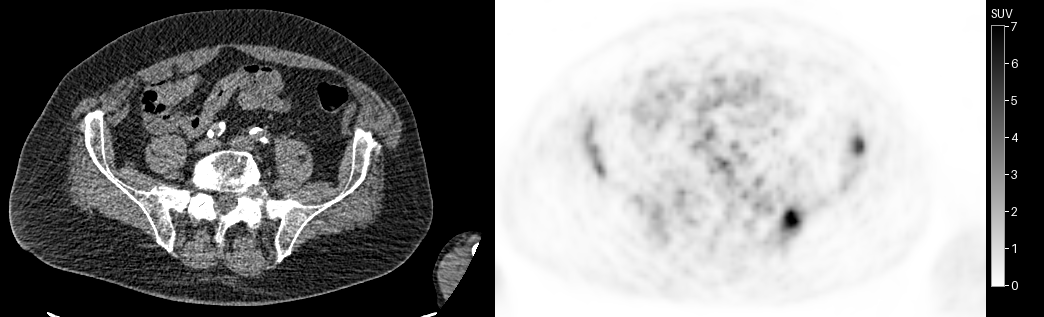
18F-FDG PET/CT, axial view; CT on the left, PET in inverted gray scale on the right.
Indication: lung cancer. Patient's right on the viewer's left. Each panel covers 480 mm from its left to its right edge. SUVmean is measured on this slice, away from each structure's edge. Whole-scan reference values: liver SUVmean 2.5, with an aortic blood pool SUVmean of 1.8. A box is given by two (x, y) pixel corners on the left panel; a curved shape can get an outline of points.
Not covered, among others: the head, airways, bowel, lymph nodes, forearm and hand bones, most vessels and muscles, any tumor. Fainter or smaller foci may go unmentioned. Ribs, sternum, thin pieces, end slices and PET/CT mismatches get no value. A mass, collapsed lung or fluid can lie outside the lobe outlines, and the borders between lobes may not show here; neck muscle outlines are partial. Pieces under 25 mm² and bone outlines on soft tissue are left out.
Pelvic level.
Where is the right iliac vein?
At (195, 140)-(216, 152).
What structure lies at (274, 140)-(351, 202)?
Left iliopsoas muscle, mean SUV 0.7.
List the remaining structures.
Right iliacus muscle: (107, 141)-(111, 155)
Right iliac bone: outline (95, 109) (103, 112) (103, 154) (109, 170) (138, 191) (157, 189) (161, 201) (168, 206) (174, 229) (171, 251) (156, 242) (155, 231) (144, 211) (93, 162) (86, 147) (84, 119); mean SUV 1.8
Left iliac artery: (249, 127)-(271, 143)
Left paraspinal muscles: (229, 230)-(271, 274); mean SUV 0.7
Sacrum: (159, 188)-(206, 211) and (265, 200)-(289, 217); mean SUV 1.4
Left iliac bone: outline (356, 128) (370, 132) (376, 143) (369, 154) (364, 181) (352, 193) (311, 217) (293, 241) (290, 253) (278, 260) (276, 235) (282, 214) (290, 202) (304, 206) (323, 205) (340, 194) (350, 181); mean SUV 1.5 outside the foci
Left iliac vein: (230, 135)-(256, 151); mean SUV 1.6, below the liver
Right paraspinal muscles: (178, 220)-(214, 265); mean SUV 0.7
Right iliac artery: (207, 123)-(225, 137)
Right iliopsoas muscle: (118, 167)-(154, 186); mean SUV 0.5
Right psoas muscle: (149, 135)-(185, 174); mean SUV 0.6
Right gluteus medius: (67, 147)-(148, 231); mean SUV 0.4
Left gluteus medius: outline (374, 163) (379, 164) (382, 173) (382, 192) (373, 219) (365, 225) (298, 243) (301, 232) (310, 223) (351, 198) (364, 185); mean SUV 0.3
Vertebra: (193, 151)-(260, 191) and (196, 203)-(214, 219) and outline (239, 203) (247, 206) (254, 222) (250, 225) (244, 220) (238, 220) (228, 225) (219, 242) (215, 237) (221, 218) (234, 211); mean SUV 1.7
There is a focus of increased uptake in the left iliac bone (peak above the display maximum of SUV 7), at (288, 209)-(304, 228). A focus of increased uptake lies in the left iliac bone, at (360, 140)-(367, 152); SUV up to 5.3 here.